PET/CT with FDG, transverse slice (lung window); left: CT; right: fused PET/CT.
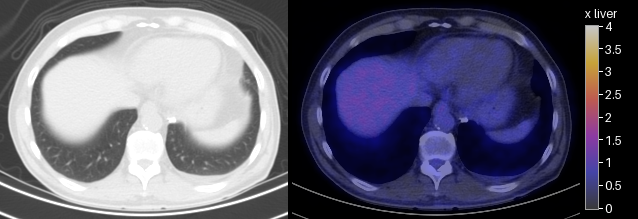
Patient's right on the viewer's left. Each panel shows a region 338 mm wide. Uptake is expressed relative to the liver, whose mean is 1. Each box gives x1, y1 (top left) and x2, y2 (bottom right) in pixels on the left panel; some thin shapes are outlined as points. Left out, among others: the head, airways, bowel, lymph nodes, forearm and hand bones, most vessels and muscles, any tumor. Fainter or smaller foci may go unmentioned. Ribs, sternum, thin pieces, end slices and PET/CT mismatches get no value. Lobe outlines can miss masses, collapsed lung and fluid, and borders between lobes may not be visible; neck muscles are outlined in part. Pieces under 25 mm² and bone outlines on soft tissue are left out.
Lower chest and upper abdomen.
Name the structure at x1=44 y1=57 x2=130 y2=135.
Liver, mean uptake on this slice 1.0 times the whole liver's mean.
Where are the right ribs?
At x1=28 y1=68 x2=37 y2=86 and x1=25 y1=108 x2=29 y2=124 and x1=31 y1=142 x2=40 y2=158 and x1=60 y1=179 x2=85 y2=190.
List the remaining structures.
Lower lobe of the left lung: x1=166 y1=86 x2=259 y2=179; about 0.3 x liver
Upper lobe of the left lung: x1=240 y1=63 x2=257 y2=87
Lower lobe of the right lung: outline 45,64 53,65 40,82 42,113 49,127 58,136 79,141 94,133 114,111 136,110 136,118 126,134 124,152 119,164 107,176 92,182 76,181 63,176 45,160 36,145 30,114 31,92 35,79; about 0.3 x liver
Stomach with its contents: x1=184 y1=88 x2=221 y2=127; about 0.7 x liver
Middle lobe of the right lung: outline 111,32 120,32 120,36 101,49 68,55 55,64 47,63 50,57 68,43 82,37
Spleen: x1=198 y1=119 x2=239 y2=142
Aorta: x1=141 y1=111 x2=162 y2=131; about 0.8 x liver
Right ventricle: x1=133 y1=38 x2=196 y2=83; about 0.6 x liver
IVC: x1=116 y1=92 x2=139 y2=106; about 0.7 x liver
Vertebrae (parts of two levels): outline 136,132 158,134 161,141 161,145 159,145 152,138 146,136 135,142 132,151 134,154 147,155 150,157 157,155 155,159 147,156 137,158 135,163 141,169 129,167 131,163 131,152 128,146 128,139 and x1=146 y1=161 x2=158 y2=170 and outline 130,169 142,172 156,169 159,171 147,180 144,188 142,181 135,174 131,173
Left ribs: x1=230 y1=40 x2=234 y2=45 and x1=254 y1=69 x2=263 y2=89 and x1=260 y1=111 x2=265 y2=129 and x1=249 y1=144 x2=260 y2=163 and x1=195 y1=183 x2=225 y2=191
Left paraspinal muscles: x1=149 y1=176 x2=189 y2=198; about 0.3 x liver
Right paraspinal muscles: x1=99 y1=176 x2=139 y2=197; about 0.3 x liver
Heart muscle: x1=167 y1=41 x2=220 y2=98
Left ventricle: x1=192 y1=47 x2=213 y2=74